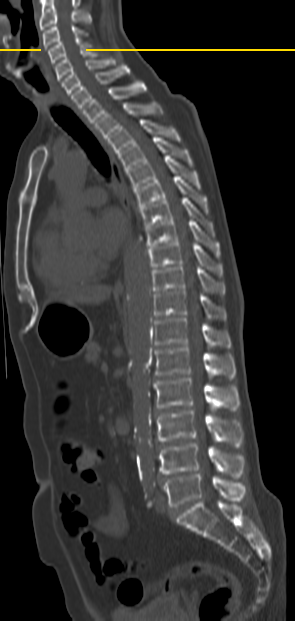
Sagittal CT along the spine; the yellow line, broken over the vertebra, marks the level of the next picture.
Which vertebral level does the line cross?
The line runs through the body of C4.
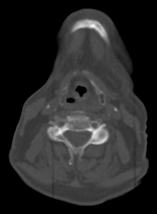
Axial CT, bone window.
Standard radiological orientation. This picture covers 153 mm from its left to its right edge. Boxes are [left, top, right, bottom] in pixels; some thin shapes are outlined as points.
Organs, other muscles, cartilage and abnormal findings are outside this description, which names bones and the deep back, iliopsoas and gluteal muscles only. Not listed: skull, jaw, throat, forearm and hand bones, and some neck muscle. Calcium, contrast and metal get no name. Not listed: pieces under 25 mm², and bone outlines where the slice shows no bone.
The C4 vertebra is at [47, 116, 108, 164]. Part of C5 at [96, 130, 103, 136].